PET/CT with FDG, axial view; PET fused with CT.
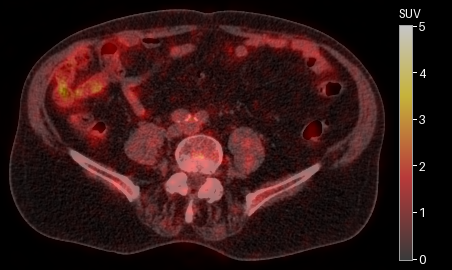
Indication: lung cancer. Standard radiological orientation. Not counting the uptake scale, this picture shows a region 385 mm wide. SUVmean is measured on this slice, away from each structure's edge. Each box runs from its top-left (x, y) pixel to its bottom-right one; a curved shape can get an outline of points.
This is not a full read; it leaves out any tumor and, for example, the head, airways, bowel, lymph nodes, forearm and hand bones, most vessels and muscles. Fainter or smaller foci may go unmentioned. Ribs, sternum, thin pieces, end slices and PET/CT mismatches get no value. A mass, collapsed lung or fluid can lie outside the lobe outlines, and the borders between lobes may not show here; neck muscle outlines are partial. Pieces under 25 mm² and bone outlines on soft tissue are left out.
Level of the iliac crests.
Left common iliac artery at (194, 112) to (207, 123). The right common iliac artery is at (170, 109) to (190, 123). Left common iliac vein at (185, 122) to (198, 132). The right common iliac vein is at (167, 124) to (184, 137). The left paraspinal muscles are at (198, 201) to (240, 238), mean SUV 0.5. The right paraspinal muscles are at (141, 189) to (183, 234), mean SUV 0.6. The right gluteus medius is at outline (81, 170) (92, 173) (109, 182) (115, 187) (116, 191) (107, 191) (98, 184) (85, 180) (79, 172). Left psoas muscle, (230, 129) to (261, 174), mean SUV 1.0. The right psoas muscle is at (127, 124) to (163, 163), mean SUV 1.0. Left iliac bone outline (318, 162) (320, 168) (306, 180) (268, 198) (252, 214) (244, 214) (248, 193) (278, 184): mean SUV 1.2. Right iliac bone outline (68, 149) (111, 172) (126, 176) (137, 185) (138, 198) (128, 200) (115, 184) (77, 163): mean SUV 1.1. Vertebrae (parts of two levels) (175, 135) to (221, 172) and (165, 173) to (186, 191) and (171, 179) to (186, 194) and (207, 179) to (223, 200) and (199, 182) to (213, 201) and (185, 202) to (192, 221): mean SUV 1.4.